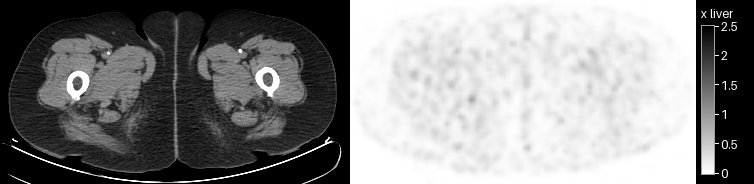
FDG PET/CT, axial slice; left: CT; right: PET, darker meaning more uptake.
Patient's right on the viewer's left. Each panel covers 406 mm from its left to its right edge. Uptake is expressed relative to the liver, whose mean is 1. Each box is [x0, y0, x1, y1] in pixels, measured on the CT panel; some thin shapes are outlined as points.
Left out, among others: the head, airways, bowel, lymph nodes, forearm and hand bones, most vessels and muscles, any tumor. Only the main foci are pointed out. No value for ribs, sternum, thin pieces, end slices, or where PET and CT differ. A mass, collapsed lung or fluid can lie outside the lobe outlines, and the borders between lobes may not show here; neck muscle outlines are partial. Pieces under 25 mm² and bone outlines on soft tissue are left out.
Upper thighs.
Anatomy and uptake:
Left gluteus maximus: [256, 112, 281, 135]; mean uptake 0.2 times the liver's
Right gluteus maximus: [63, 114, 114, 145]; mean uptake 0.3 times the liver's
Left femur: [256, 67, 279, 95]; mean uptake 0.3 times the liver's
Right femur: [66, 71, 88, 98]; mean uptake 0.3 times the liver's